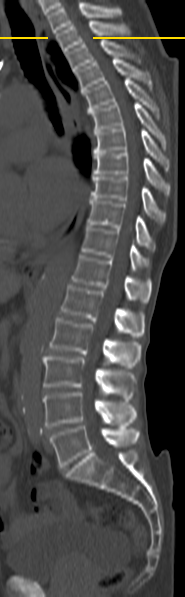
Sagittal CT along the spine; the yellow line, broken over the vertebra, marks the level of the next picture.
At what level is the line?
The slice is at T2.
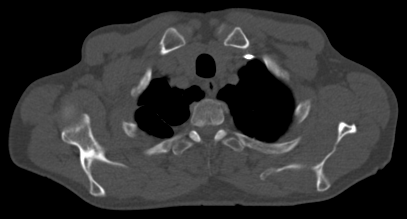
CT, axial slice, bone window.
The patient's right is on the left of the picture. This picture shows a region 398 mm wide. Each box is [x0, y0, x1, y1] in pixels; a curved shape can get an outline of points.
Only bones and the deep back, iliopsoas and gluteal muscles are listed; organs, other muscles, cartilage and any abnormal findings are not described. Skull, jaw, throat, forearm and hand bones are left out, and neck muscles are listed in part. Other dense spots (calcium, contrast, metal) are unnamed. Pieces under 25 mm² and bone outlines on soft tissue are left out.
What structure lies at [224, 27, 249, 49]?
Left clavicle.
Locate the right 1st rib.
At [131, 70, 151, 96].
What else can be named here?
Right 2nd rib: [123, 122, 136, 136]
T2 vertebra: [191, 99, 223, 126]
Left 2nd rib: [295, 100, 310, 123]
Right deep back muscles: [172, 147, 205, 176]
Right 3rd rib: [146, 133, 185, 153]
Right clavicle: [156, 28, 184, 55]
Left deep back muscles: [215, 147, 245, 175]
Sternum: [219, 25, 224, 32]
Part of T3: [172, 140, 191, 153] and [223, 137, 243, 150] and [189, 131, 199, 139] and [215, 130, 225, 138]
Right humerus: [61, 102, 80, 122]
Left 1st rib: [263, 56, 288, 79]
Left scapula: outline 341,121 353,124 356,131 345,135 326,159 323,166 329,182 326,189 317,189 316,176 311,169 289,168 261,176 264,170 276,165 317,163 332,149
Left 3rd rib: [233, 133, 299, 153]
Right scapula: outline 80,114 89,117 94,136 106,148 105,157 126,165 117,167 98,163 92,168 94,179 104,190 102,196 90,192 78,148 61,137 64,125